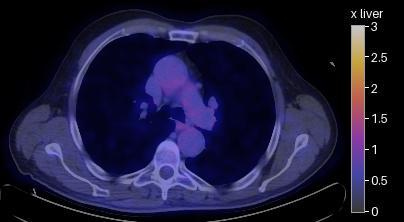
18F-FDG PET/CT, transverse slice; PET fused with CT.
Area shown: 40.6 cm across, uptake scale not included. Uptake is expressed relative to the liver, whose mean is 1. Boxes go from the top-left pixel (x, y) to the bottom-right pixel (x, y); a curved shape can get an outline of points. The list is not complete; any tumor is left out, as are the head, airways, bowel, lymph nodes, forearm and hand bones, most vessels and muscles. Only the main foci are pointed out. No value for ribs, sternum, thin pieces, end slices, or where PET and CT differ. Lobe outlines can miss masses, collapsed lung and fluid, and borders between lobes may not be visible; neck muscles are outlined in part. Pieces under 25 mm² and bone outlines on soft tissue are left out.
Thoracic level.
Left lower lobe, (186, 131) to (258, 184), mean uptake 0.2 times the liver's. Right lower lobe at (162, 119) to (174, 139) and (129, 151) to (153, 172). Left upper lobe, (188, 41) to (274, 157), mean uptake 0.2 times the liver's. Right upper lobe, (77, 33) to (185, 172), mean uptake 0.2 times the liver's. Aorta, (154, 56) to (187, 87) and (177, 127) to (204, 157), mean uptake 0.7 times the liver's. Pulmonary artery: (183, 89) to (210, 125). The left deep back muscles are at (170, 187) to (200, 200), mean uptake 0.4 times the liver's. Right deep back muscles (135, 185) to (159, 200): mean uptake 0.4 times the liver's. The left scapula is at outline (302, 134) (307, 136) (307, 142) (305, 145) (295, 152) (288, 166) (278, 175) (269, 180) (266, 183) (264, 189) (260, 191) (259, 188) (263, 182) (276, 175) (286, 165) (294, 150) (296, 138). Right scapula: outline (52, 143) (56, 143) (60, 147) (63, 161) (73, 173) (108, 190) (108, 194) (94, 195) (92, 187) (86, 181) (70, 173) (58, 155) (47, 152) (46, 146). Sternum at (170, 31) to (196, 42). The vertebrae (parts of two levels) are at (160, 141) to (177, 151) and (134, 147) to (196, 189) and (162, 189) to (166, 199). The right ribs are at outline (109, 37) (112, 40) (92, 59) (78, 88) (74, 90) (76, 79) (81, 69) (94, 51) and (71, 122) to (81, 150) and (124, 162) to (152, 183) and (88, 163) to (108, 179). Left ribs: (245, 46) to (268, 75) and (267, 125) to (278, 158) and outline (182, 162) (188, 170) (208, 185) (208, 189) (201, 189) (181, 171) (180, 165) and (232, 170) to (257, 190).